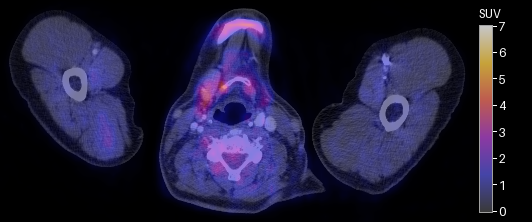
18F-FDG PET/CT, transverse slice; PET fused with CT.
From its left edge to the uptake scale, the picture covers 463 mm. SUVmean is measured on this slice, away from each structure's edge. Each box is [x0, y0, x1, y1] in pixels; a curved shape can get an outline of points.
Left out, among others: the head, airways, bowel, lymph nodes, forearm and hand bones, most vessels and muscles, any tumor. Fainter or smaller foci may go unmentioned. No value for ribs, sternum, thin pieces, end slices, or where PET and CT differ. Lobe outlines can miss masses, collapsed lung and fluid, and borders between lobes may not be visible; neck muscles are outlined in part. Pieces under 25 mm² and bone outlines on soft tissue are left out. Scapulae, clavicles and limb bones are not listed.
Level of the middle cervical spine.
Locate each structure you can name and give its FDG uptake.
Cervical vertebra: [207, 134, 262, 180]; SUVmean 2.0
There is a focus of increased uptake at the level of the middle of the neck, right of the midline, in front of the spine (peak SUV 4.1 in this picture), at [199, 79, 227, 112]. There is a focus of increased uptake at the level of the middle of the neck, over 4 cm in front of the spine, near the midline (peak SUV 3.7 in this picture), at [219, 21, 259, 34]. There is a focus of increased uptake at the level of the middle of the neck, over 4 cm in front of the spine (peak SUV 3.0 in this picture), at [246, 82, 252, 92].